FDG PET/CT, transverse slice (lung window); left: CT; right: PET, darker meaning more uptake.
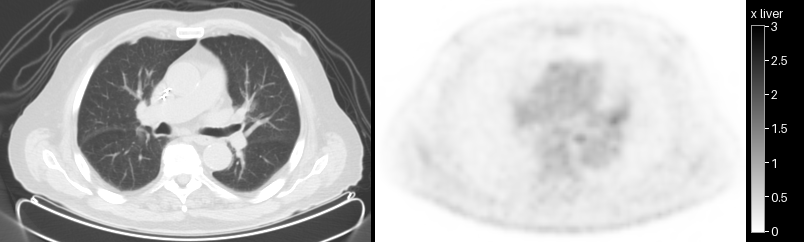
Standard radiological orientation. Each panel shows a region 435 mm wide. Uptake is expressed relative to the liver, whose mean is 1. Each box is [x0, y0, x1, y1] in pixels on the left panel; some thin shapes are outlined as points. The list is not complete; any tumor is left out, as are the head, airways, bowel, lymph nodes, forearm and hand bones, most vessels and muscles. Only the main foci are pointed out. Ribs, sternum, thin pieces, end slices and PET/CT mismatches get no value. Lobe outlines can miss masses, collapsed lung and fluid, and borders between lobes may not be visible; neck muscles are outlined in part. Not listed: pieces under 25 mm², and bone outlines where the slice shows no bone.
Thoracic level.
Outlined structures:
- Lower lobe of the left lung: [212, 139, 294, 192]; about 0.2 x liver
- Lower lobe of the right lung: [77, 127, 170, 191]; about 0.2 x liver
- Upper lobe of the left lung: [200, 34, 299, 142]; about 0.2 x liver
- Upper lobe of the right lung: [77, 36, 196, 141]; about 0.2 x liver
- Aorta: [167, 63, 198, 94] and [203, 142, 230, 169]; about 0.7 x liver
- Pulmonary artery: [149, 68, 222, 121] and [235, 136, 244, 146]; about 0.7 x liver
- Left paraspinal muscles: [188, 192, 218, 210]; about 0.3 x liver
- Right paraspinal muscles: [148, 192, 178, 211]; about 0.4 x liver
- Left scapula: outline 324,156 326,156 326,163 318,173 314,173 303,181 298,182 289,192 279,196 280,193 289,190 300,177 309,173 317,160
- Right scapula: outline 44,151 50,152 66,175 88,189 90,193 76,187 59,169 49,167 43,157
- Sternum: [176, 27, 203, 37]
- Vertebrae (parts of two levels): [165, 145, 198, 175] and [187, 179, 198, 187] and [167, 181, 176, 187] and [165, 184, 199, 202]
- Right ribs: outline 91,67 92,70 84,87 78,107 73,111 76,95 and [75, 156, 89, 180] and [156, 172, 166, 188] and [99, 190, 123, 202]
- Left ribs: outline 280,58 285,62 294,79 299,94 299,100 296,97 280,62 and [290, 142, 303, 169] and outline 199,168 201,168 202,173 207,179 234,197 223,196 202,182 197,175 and outline 279,180 282,184 273,194 261,201 255,202 264,189